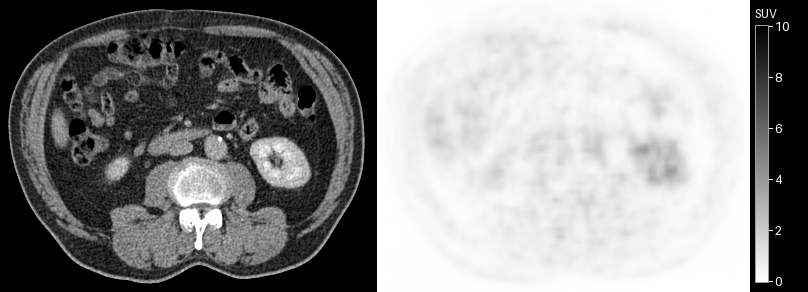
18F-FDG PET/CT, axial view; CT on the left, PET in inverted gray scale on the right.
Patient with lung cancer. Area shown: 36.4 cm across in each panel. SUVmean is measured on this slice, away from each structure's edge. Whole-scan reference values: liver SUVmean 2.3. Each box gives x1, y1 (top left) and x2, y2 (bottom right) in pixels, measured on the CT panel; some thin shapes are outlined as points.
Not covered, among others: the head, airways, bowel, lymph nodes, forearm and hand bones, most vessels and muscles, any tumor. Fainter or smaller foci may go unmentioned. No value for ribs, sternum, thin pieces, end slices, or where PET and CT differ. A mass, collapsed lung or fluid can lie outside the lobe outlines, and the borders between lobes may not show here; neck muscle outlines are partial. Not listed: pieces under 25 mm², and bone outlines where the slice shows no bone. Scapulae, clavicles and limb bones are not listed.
Abdomen.
Anatomy and uptake:
- Left kidney: x1=249 y1=136 x2=310 y2=188; SUVmean 2.5, similar to the liver
- Right kidney: x1=106 y1=158 x2=128 y2=180
- Liver: x1=52 y1=110 x2=67 y2=146
- Aorta: x1=205 y1=135 x2=227 y2=158; SUVmean 1.9, below the liver
- Inferior vena cava: x1=169 y1=141 x2=191 y2=155
- Left deep back muscles: x1=206 y1=218 x2=282 y2=262; SUVmean 0.7
- Right deep back muscles: x1=118 y1=221 x2=191 y2=265; SUVmean 0.7
- Left psoas: x1=229 y1=164 x2=253 y2=206; SUVmean 1.0
- Right psoas: x1=146 y1=164 x2=168 y2=206; SUVmean 0.9
- Vertebrae (parts of two levels): x1=172 y1=164 x2=221 y2=206 and x1=180 y1=209 x2=193 y2=228 and x1=212 y1=209 x2=221 y2=226 and outline 194,210 200,221 209,212 213,213 216,219 214,223 205,224 199,249 195,248 197,229 194,225 189,226 188,223 188,215